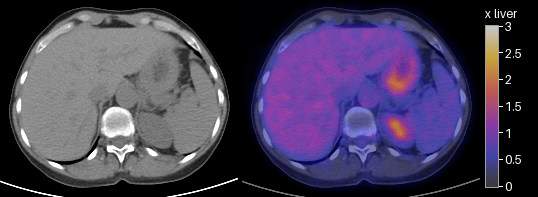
[18F]FDG PET/CT, axial view; CT on the left, PET fused with CT on the right.
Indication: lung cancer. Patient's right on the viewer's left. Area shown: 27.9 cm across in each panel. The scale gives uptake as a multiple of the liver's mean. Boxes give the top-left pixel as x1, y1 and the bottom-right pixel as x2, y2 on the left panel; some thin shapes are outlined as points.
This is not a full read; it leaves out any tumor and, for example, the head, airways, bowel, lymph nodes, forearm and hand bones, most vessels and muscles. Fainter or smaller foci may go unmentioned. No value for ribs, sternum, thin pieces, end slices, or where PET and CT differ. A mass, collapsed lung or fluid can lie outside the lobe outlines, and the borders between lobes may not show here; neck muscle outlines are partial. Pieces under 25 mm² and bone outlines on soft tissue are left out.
Abdomen.
Anatomy and uptake:
- Left kidney: x1=142 y1=114 x2=169 y2=147; mean uptake 1.6 times the liver's
- Liver: x1=23 y1=28 x2=170 y2=160; mean uptake on this slice 1.0 times the whole liver's mean
- Spleen: x1=162 y1=65 x2=216 y2=151; mean uptake 0.7 times the liver's
- Stomach: x1=137 y1=47 x2=178 y2=104; mean uptake 1.4 times the liver's
- Aorta: x1=116 y1=87 x2=136 y2=107; mean uptake 0.8 times the liver's
- Inferior vena cava: x1=91 y1=89 x2=105 y2=100
- Left deep back muscles: x1=125 y1=155 x2=173 y2=175; mean uptake 0.3 times the liver's
- Right deep back muscles: x1=72 y1=156 x2=117 y2=177; mean uptake 0.3 times the liver's
- Vertebrae (parts of two levels): x1=104 y1=107 x2=127 y2=116 and x1=102 y1=124 x2=133 y2=137 and x1=107 y1=146 x2=132 y2=161
- Right ribs: x1=36 y1=42 x2=44 y2=52 and x1=20 y1=72 x2=26 y2=83 and x1=17 y1=99 x2=20 y2=112 and x1=22 y1=131 x2=28 y2=145 and x1=88 y1=150 x2=96 y2=158 and x1=50 y1=162 x2=61 y2=168
- Left ribs: x1=189 y1=39 x2=200 y2=51 and x1=210 y1=66 x2=216 y2=77 and x1=219 y1=91 x2=223 y2=102 and x1=213 y1=119 x2=219 y2=134 and x1=147 y1=149 x2=156 y2=155 and x1=182 y1=154 x2=193 y2=162
On PET there is increased uptake at x1=151 y1=123 x2=159 y2=134, in or next to the left kidney (peak uptake 2.2 times the liver's mean).